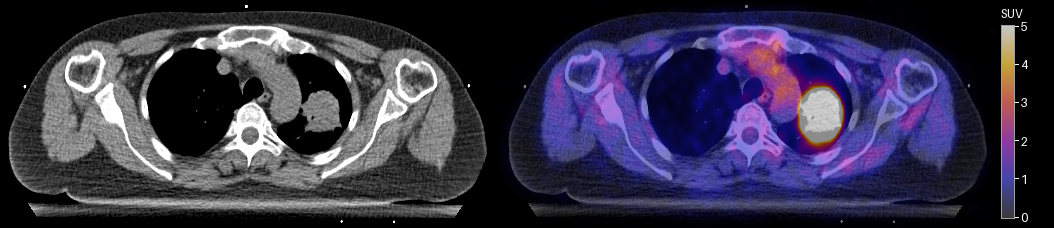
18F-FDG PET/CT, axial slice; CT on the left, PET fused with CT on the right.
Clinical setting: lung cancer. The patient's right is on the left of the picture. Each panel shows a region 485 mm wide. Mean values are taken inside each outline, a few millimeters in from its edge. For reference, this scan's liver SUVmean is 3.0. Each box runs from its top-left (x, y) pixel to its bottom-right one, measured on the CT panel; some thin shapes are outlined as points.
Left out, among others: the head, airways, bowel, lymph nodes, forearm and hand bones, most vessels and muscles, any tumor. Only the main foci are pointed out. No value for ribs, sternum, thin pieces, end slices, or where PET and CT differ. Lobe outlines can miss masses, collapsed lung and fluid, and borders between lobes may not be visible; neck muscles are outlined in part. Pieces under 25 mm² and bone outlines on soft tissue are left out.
Thoracic level.
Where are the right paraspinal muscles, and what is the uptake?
At (216, 151) to (246, 173); mean SUV 1.0.
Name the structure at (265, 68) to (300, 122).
Aorta, mean SUV 2.3, below the liver.
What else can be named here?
Upper lobe of the right lung: (148, 49) to (247, 154); mean SUV 0.6, well below the liver
Left clavicle: (272, 44) to (278, 50)
Left scapula: outline (387, 90) (406, 104) (405, 111) (384, 122) (361, 154) (324, 177) (324, 172) (365, 147); mean SUV 0.8
Left paraspinal muscles: (253, 151) to (281, 173); mean SUV 1.1
Lower lobe of the left lung: (281, 137) to (317, 153)
Left humerus: (393, 59) to (437, 103); mean SUV 0.8
Upper lobe of the left lung: outline (294, 55) (312, 55) (335, 69) (349, 97) (350, 112) (344, 126) (345, 108) (340, 94) (328, 82) (313, 81) (302, 70) (298, 75) (306, 81) (302, 87) (288, 61) and (278, 125) to (297, 137) and (324, 139) to (334, 144); mean SUV 0.9, well below the liver
Right scapula: outline (107, 84) (112, 84) (130, 144) (147, 161) (168, 172) (170, 178) (148, 168) (129, 147) (123, 131) (107, 120) (96, 101) (96, 95); mean SUV 1.5
Vertebrae (parts of two levels): (238, 102) to (266, 122) and outline (238, 118) (241, 122) (261, 123) (261, 133) (280, 149) (280, 153) (259, 148) (248, 162) (247, 154) (240, 148) (222, 151) (238, 136)
Right humerus: (65, 50) to (105, 92); mean SUV 0.9
Sternum: (222, 26) to (281, 46)
Left ribs: (306, 45) to (316, 53) and (336, 62) to (350, 82) and (348, 111) to (357, 130) and (265, 124) to (283, 146) and (310, 148) to (340, 164)
Right ribs: (191, 41) to (203, 48) and (156, 51) to (172, 67) and (142, 100) to (147, 117) and (227, 123) to (235, 136) and (153, 138) to (172, 161)
Focal uptake in the left lung field, in or next to the upper lobe of the left lung, at (299, 87) to (342, 143): peak above the display maximum of SUV 5.